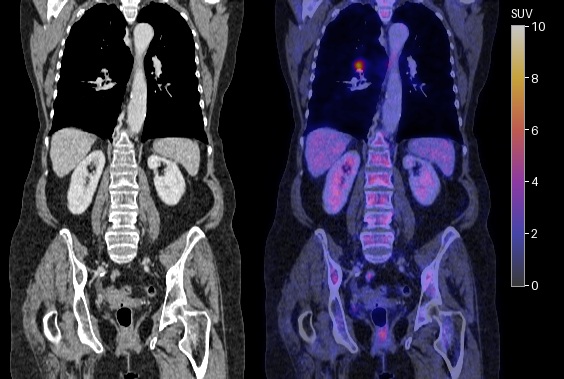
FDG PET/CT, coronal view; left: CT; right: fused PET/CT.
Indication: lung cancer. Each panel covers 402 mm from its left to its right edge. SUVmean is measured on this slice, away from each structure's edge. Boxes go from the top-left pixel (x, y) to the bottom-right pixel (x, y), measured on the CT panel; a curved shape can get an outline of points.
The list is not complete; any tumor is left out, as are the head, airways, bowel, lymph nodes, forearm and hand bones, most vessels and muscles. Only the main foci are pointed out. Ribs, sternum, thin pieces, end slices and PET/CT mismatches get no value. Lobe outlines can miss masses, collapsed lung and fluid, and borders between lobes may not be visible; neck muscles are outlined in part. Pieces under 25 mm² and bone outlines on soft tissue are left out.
The plane lies in the middle of the trunk.
Left kidney, (147, 154) to (184, 204), SUVmean 2.7. Right kidney, (67, 150) to (104, 213), SUVmean 3.1. Liver, (49, 128) to (95, 177), SUVmean 2.8. Left lower lobe (141, 54) to (207, 142): SUVmean 0.4. Right lower lobe, (49, 49) to (130, 140), SUVmean 0.7. Left upper lobe (138, 2) to (196, 80): SUVmean 0.5. The right upper lobe is at (60, 4) to (125, 72), SUVmean 0.6. The spleen is at (153, 137) to (199, 175), SUVmean 2.6. Aorta (126, 66) to (146, 132) and (133, 24) to (153, 61): SUVmean 1.9. The left iliac vein is at (144, 257) to (149, 262). Pulmonary artery at (154, 60) to (161, 72). Right gluteus maximus, (28, 283) to (39, 339), SUVmean 0.7. Left gluteus medius, (193, 238) to (217, 305), SUVmean 0.8. The right gluteus medius is at (37, 235) to (66, 307), SUVmean 0.7. Left gluteus minimus (183, 261) to (201, 307): SUVmean 0.9. Left psoas (138, 171) to (157, 237): SUVmean 1.1. Left iliacus (161, 240) to (184, 267): SUVmean 0.8. The right psoas is at (92, 169) to (107, 232), SUVmean 1.0. Right iliacus: (73, 236) to (85, 258). Left ilium and acetabulum, outline (192, 227) (199, 227) (203, 237) (200, 237) (187, 253) (187, 258) (182, 266) (182, 292) (184, 293) (185, 303) (175, 310) (175, 322) (171, 322) (159, 329) (167, 290) (167, 272) (180, 258) (185, 249) (186, 236), SUVmean 2.0. Left ischium: (150, 336) to (156, 348). Right hip bone, outline (61, 229) (67, 229) (71, 238) (74, 256) (85, 268) (86, 277) (82, 287) (82, 294) (93, 335) (102, 347) (101, 352) (96, 352) (89, 344) (82, 342) (77, 335) (79, 326) (73, 310) (75, 295) (73, 268) (65, 240) (59, 232), SUVmean 2.1. Sacrum (110, 253) to (134, 262): SUVmean 2.1. The left femur is at (172, 304) to (209, 378), SUVmean 1.3. The right femur is at (43, 311) to (59, 344), SUVmean 0.4. The left humerus is at (203, 0) to (219, 3). Right scapula (48, 0) to (67, 18): SUVmean 1.8. The vertebrae (parts of 8 levels) are at (121, 0) to (139, 7) and (124, 9) to (135, 20) and (115, 131) to (131, 145) and (110, 150) to (135, 166) and (110, 171) to (137, 187) and (110, 191) to (137, 207) and (108, 212) to (135, 228) and (105, 233) to (137, 249), SUVmean 3.3. Right ribs at (96, 0) to (100, 1) and (77, 9) to (83, 16) and (66, 26) to (69, 33) and (62, 39) to (64, 44) and (59, 51) to (62, 57) and (57, 62) to (60, 68) and (55, 73) to (58, 82) and (53, 90) to (56, 98) and (51, 111) to (52, 117) and (45, 137) to (47, 145). Left ribs at (161, 0) to (167, 1) and (181, 13) to (187, 20) and (192, 30) to (195, 35) and (195, 43) to (198, 48) and (195, 56) to (198, 63) and (195, 71) to (199, 78) and (197, 86) to (201, 93) and (200, 101) to (202, 108) and (203, 118) to (206, 125) and (208, 146) to (211, 153).
On PET there is increased uptake at (79, 173) to (84, 183), (79, 189) to (84, 194) and (93, 158) to (96, 164), in or next to the right kidney (highest among them: peak SUV 4.7 in this picture).
There is a focus of increased uptake in the right lung field, in or next to the right upper lobe (peak SUV 8.8 in this picture), at (99, 60) to (108, 70).
There is increased uptake outside the named organs at (125, 332) to (129, 337) (peak SUV 4.9 in this picture).